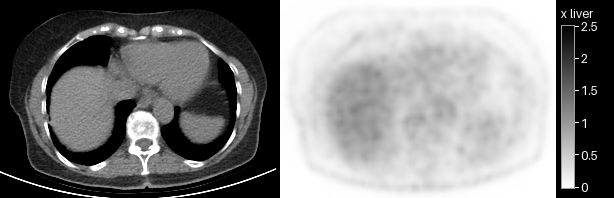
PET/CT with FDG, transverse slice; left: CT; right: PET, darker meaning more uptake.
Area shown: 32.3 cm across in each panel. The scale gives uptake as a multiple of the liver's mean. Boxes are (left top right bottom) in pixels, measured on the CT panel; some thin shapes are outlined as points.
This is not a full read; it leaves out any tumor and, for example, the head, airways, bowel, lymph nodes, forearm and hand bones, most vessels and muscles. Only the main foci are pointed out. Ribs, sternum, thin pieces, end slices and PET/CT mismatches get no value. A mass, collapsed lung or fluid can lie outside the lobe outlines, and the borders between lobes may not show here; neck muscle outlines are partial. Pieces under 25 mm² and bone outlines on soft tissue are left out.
Level of the lung bases and upper abdomen.
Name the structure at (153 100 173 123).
Aorta, about 0.8 x liver.
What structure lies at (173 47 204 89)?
Left ventricle, about 0.6 x liver.
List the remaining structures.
Liver: (52 68 110 148); here 1.0 times the whole liver's mean
Spleen: (184 115 221 140); about 0.7 x liver
Right ventricle: (127 42 186 82); about 0.7 x liver
Right atrium: (117 68 137 85)
IVC: (110 83 134 100)
Right ribs: (57 40 73 56) and (42 79 46 92) and (42 102 45 114) and (45 123 48 136) and (57 153 75 167) and (91 162 106 169)
Upper lobe of the left lung: (218 59 233 80)
Vertebrae (parts of two levels): (128 113 156 141) and (150 139 157 148) and (130 142 138 148) and outline 157,148 157,152 151,154 146,160 147,173 142,173 143,165 140,158 136,154 129,152 129,149 145,152
Right paraspinal muscles: (105 156 140 174); about 0.3 x liver
Left ribs: (203 42 219 54) and (230 65 237 74) and (236 83 240 94) and (236 104 239 117) and (223 131 234 149) and (184 160 202 167)
Lower lobe of the right lung: outline 127,100 133,101 134,105 125,118 123,139 118,148 102,161 93,164 70,161 54,144 49,127 56,139 67,149 89,151 102,145 115,126 116,105 and (46 87 50 109)
Lower lobe of the left lung: outline 220,81 233,81 235,86 234,122 228,139 210,157 186,158 167,144 162,135 162,127 172,121 178,106 180,131 190,141 195,144 208,144 223,135 230,125 231,113 229,98
Left paraspinal muscles: (148 154 183 173); about 0.3 x liver
Heart muscle: outline 188,42 198,42 206,48 209,69 194,94 186,99 176,100 162,91 158,80 175,55
Middle lobe of the right lung: (47 36 110 88); about 0.3 x liver